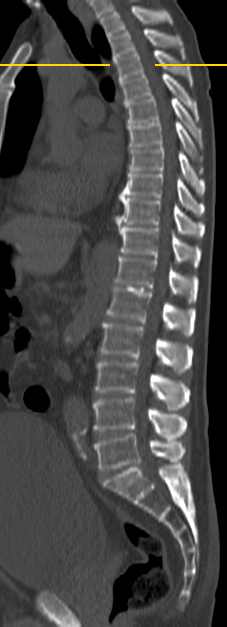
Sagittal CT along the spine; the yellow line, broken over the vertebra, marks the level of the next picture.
Level: T4.
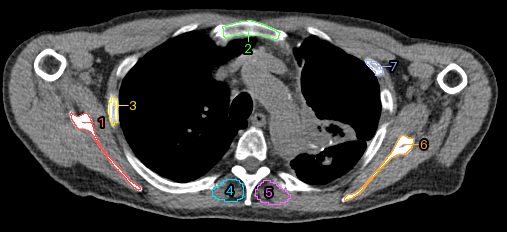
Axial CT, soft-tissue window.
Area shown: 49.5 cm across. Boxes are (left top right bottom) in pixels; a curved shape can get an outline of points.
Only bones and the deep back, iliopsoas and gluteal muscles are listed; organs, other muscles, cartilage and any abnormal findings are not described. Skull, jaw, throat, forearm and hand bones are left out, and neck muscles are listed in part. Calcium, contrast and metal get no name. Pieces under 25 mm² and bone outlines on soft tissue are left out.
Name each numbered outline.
1: right scapula
2: sternum
3: right 4th rib
4: right deep back muscles
5: left deep back muscles
6: left scapula
7: left 3rd rib
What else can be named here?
T4 vertebra: (235 129 265 159) and outline 232,168 240,169 246,174 256,174 261,169 268,169 267,175 263,176 251,189 248,204 246,204 248,189 243,180 232,172
Left 2nd rib: (309 28 331 41)
Left 4th rib: (381 91 391 110)
Left 5th rib: (279 172 319 190) and (363 128 384 165)
Right 2nd rib: (174 25 196 35)
Right 3rd rib: (117 59 136 76)
Right 5th rib: outline 127,156 167,182 193,183 215,177 210,187 169,192 147,181
Left humerus: (438 63 466 93)
Right humerus: (34 49 65 80)